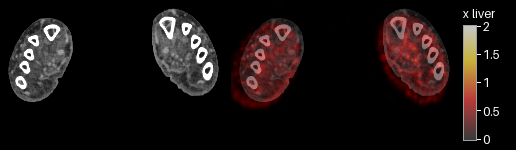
[18F]FDG PET/CT, axial view; left: CT; right: fused PET/CT.
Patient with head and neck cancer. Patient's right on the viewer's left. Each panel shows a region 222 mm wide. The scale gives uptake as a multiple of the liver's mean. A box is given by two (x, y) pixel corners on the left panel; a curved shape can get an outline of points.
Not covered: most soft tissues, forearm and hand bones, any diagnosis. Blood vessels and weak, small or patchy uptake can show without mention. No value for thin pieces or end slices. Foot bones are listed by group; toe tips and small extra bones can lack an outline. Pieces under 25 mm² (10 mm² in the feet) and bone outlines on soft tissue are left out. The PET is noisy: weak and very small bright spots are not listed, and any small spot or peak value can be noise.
The slice passes through the ankles or feet.
Outlined structures:
Left metatarsals: (190, 35)-(212, 80) and (159, 17)-(175, 39) and (181, 23)-(190, 35); about 0.3 x liver
Right metatarsals: (20, 48)-(33, 73) and (44, 24)-(59, 40) and (15, 76)-(26, 88) and (28, 35)-(38, 46); about 0.3 x liver